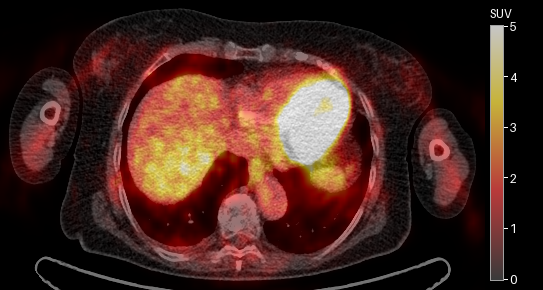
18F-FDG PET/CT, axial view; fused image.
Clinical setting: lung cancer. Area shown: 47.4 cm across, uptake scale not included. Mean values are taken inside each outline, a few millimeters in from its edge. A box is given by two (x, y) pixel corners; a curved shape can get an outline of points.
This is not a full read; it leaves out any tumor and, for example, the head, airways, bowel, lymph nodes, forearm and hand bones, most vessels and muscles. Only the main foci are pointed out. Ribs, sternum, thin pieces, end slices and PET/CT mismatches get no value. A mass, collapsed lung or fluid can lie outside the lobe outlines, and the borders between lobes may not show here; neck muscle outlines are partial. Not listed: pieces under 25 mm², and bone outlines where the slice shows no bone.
Lower chest and upper abdomen.
On this slice:
- Liver: (127, 77)-(228, 200); mean SUV 2.8
- Lower lobe of the left lung: (264, 137)-(371, 253); mean SUV 0.9
- Lower lobe of the right lung: outline (136, 95) (142, 97) (129, 118) (125, 159) (132, 182) (149, 200) (163, 204) (182, 201) (203, 183) (221, 153) (231, 153) (246, 163) (248, 179) (225, 193) (217, 207) (214, 229) (197, 245) (188, 248) (163, 245) (141, 228) (130, 208) (121, 172) (121, 155) (124, 121); mean SUV 0.8
- Middle lobe of the right lung: outline (180, 55) (228, 60) (240, 64) (242, 69) (226, 77) (187, 72) (156, 83) (143, 94) (136, 94) (158, 67); mean SUV 0.9
- Upper lobe of the left lung: (354, 118)-(369, 142)
- Spleen: (321, 167)-(343, 188)
- Heart muscle: (277, 90)-(351, 162); above the display maximum of SUV 5
- Right atrium: (238, 104)-(263, 140)
- Left ventricle: (303, 101)-(342, 139); above the display maximum of SUV 5
- Right ventricle: (244, 73)-(329, 129); mean SUV 3.0
- Aorta: (257, 178)-(286, 220); mean SUV 1.9
- IVC: (220, 130)-(254, 157); mean SUV 2.0
- Left paraspinal muscles: (244, 257)-(291, 271); mean SUV 0.8
- Right paraspinal muscles: (193, 258)-(232, 269)
- Left humerus: (429, 139)-(449, 160); mean SUV 1.4
- Right humerus: (40, 101)-(60, 124); mean SUV 0.9
- Sternum: (231, 46)-(263, 58)
- Vertebrae (parts of three levels): (227, 193)-(252, 209) and (220, 210)-(259, 239) and (210, 246)-(266, 262) and (237, 260)-(240, 268); mean SUV 0.8
- Right ribs: (144, 53)-(169, 76) and (118, 104)-(128, 128) and (113, 146)-(120, 171) and (120, 187)-(135, 228) and (158, 249)-(188, 260)
- Left ribs: (325, 66)-(336, 76) and (360, 95)-(373, 116) and (370, 135)-(377, 154) and (369, 167)-(374, 188) and (315, 209)-(362, 259)